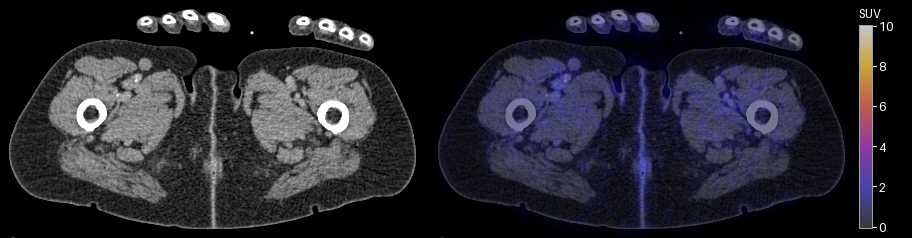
PET/CT with FDG, axial slice; left: CT; right: fused PET/CT.
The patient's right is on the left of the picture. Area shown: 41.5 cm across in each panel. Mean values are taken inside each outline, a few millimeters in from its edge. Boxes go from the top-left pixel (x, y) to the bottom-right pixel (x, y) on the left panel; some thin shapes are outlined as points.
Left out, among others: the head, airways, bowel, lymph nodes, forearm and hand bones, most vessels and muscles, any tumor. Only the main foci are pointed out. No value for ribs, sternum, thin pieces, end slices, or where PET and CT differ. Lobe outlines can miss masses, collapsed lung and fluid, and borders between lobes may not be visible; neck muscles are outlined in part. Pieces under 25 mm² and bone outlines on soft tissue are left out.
Level of the upper thighs, below the pelvic bones.
| Structure | Location | Uptake |
|---|---|---|
| left gluteus maximus | (276, 144) to (355, 195) | SUVmean 0.6 |
| right gluteus maximus | (63, 147) to (159, 198) | SUVmean 0.5 |
| left femur | (317, 100) to (348, 133) | SUVmean 0.8 |
| right femur | (76, 98) to (106, 130) | SUVmean 0.7 |